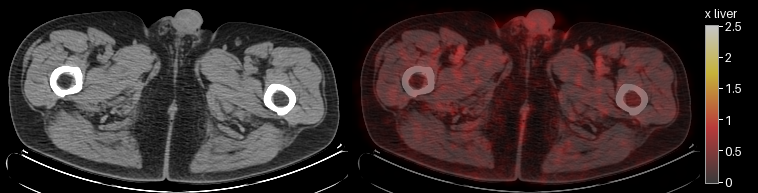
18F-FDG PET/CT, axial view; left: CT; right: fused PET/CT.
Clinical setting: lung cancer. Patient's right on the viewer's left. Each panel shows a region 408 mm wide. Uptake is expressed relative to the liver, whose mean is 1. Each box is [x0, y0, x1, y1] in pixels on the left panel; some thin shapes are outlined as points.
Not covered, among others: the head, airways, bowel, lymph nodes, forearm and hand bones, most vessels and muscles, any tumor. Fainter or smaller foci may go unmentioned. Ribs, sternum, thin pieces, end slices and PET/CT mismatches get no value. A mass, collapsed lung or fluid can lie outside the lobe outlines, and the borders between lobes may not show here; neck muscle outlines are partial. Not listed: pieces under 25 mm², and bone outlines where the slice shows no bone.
Level of the upper thighs, below the pelvic bones.
Left gluteus maximus [197, 126, 288, 170]: about 0.2 x liver. Right gluteus maximus [48, 112, 138, 165]: about 0.3 x liver. The left femur is at [264, 83, 295, 115], about 0.3 x liver. Right femur, [50, 66, 82, 96], about 0.3 x liver.